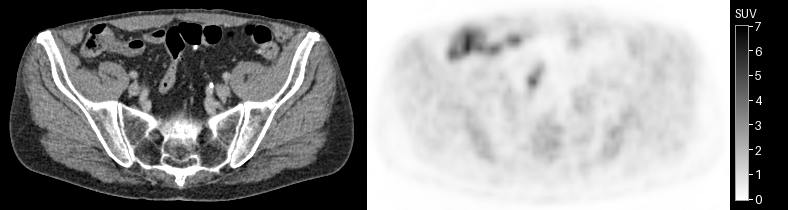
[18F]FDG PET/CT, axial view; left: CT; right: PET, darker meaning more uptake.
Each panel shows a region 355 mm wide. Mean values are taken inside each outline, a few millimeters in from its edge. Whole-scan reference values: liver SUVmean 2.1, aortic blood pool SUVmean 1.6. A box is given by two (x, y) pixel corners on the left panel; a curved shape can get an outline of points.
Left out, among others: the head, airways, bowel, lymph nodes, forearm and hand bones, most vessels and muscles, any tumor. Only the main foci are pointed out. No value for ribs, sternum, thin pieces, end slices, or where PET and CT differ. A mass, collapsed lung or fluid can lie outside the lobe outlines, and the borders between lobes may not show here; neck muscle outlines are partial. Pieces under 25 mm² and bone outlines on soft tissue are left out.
Pelvic level.
| Structure | Location | Uptake |
|---|---|---|
| left iliac artery | (223, 72)-(228, 80) | - |
| right iliac artery | (129, 70)-(136, 78) | - |
| left iliac vein | (216, 82)-(230, 97) | - |
| right iliac vein | (128, 82)-(139, 95) | - |
| left paraspinal muscles | (196, 175)-(207, 182) | - |
| right paraspinal muscles | (145, 169)-(173, 183) | - |
| left gluteus maximus | (240, 135)-(321, 180) | mean SUV 0.7 |
| right gluteus maximus | (40, 133)-(130, 180) | mean SUV 0.6 |
| left gluteus medius | outline (323, 59) (327, 59) (333, 69) (332, 95) (324, 117) (312, 128) (275, 145) (263, 146) (269, 130) (314, 88) | mean SUV 0.9 |
| right gluteus medius | outline (28, 64) (33, 64) (36, 69) (42, 88) (90, 127) (93, 142) (80, 142) (45, 128) (35, 120) (25, 80) | mean SUV 0.8 |
| left gluteus minimus | outline (314, 44) (321, 49) (321, 57) (312, 83) (295, 103) (280, 112) (283, 102) (302, 83) (306, 59) | mean SUV 1.0 |
| right gluteus minimus | outline (39, 50) (47, 58) (51, 77) (76, 109) (69, 108) (46, 88) (37, 60) | mean SUV 1.1 |
| left iliopsoas muscle | (229, 36)-(301, 100) | mean SUV 0.9 |
| right iliopsoas muscle | (63, 50)-(127, 100) | mean SUV 1.0 |
| left iliac bone | outline (309, 32) (317, 32) (318, 39) (309, 49) (300, 87) (275, 111) (252, 156) (233, 168) (230, 161) (244, 123) (244, 104) (268, 100) (283, 87) (296, 52) | mean SUV 1.4 |
| right iliac bone | outline (43, 31) (50, 31) (68, 79) (84, 97) (116, 103) (117, 126) (131, 161) (128, 166) (120, 165) (107, 154) (84, 112) (58, 88) (52, 76) (51, 60) (37, 40) (37, 35) | mean SUV 1.5 |
| sacrum | (118, 106)-(243, 185) | mean SUV 1.0 |
There is also increased uptake at (96, 33)-(106, 52) (SUV up to 5.8 here), outside the named organs.